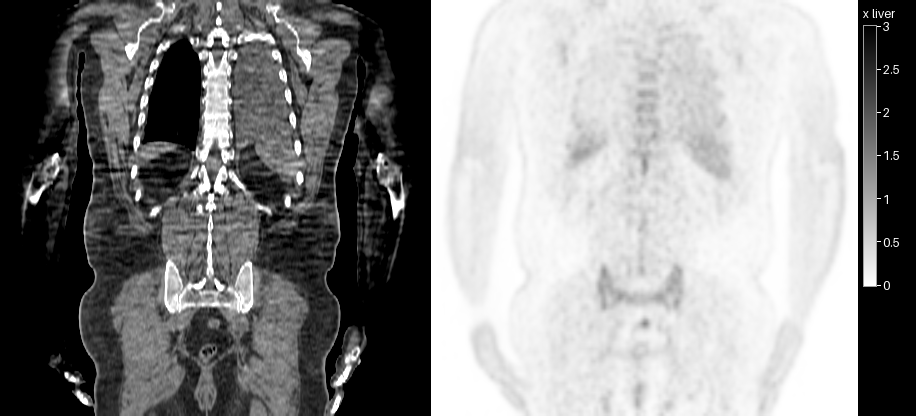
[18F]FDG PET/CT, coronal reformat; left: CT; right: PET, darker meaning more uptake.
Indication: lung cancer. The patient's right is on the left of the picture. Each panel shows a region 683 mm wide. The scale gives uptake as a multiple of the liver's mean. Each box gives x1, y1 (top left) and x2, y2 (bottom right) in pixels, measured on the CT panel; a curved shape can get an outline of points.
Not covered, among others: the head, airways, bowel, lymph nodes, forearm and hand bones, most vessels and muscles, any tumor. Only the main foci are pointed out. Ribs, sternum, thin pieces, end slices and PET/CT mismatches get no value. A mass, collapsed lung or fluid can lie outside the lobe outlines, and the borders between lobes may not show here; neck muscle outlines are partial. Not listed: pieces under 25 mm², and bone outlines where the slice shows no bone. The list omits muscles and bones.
The plane lies in the back part of the trunk.
[{"structure": "liver", "location": "x1=141 y1=144 x2=173 y2=162", "uptake": "mean uptake on this slice 1.0 times the whole liver's mean"}, {"structure": "lower lobe of the right lung", "location": "x1=147 y1=44 x2=199 y2=146", "uptake": "about 0.3 x liver"}, {"structure": "upper lobe of the right lung", "location": "x1=174 y1=44 x2=180 y2=46"}, {"structure": "spleen", "location": "x1=256 y1=138 x2=294 y2=180", "uptake": "about 0.8 x liver"}]